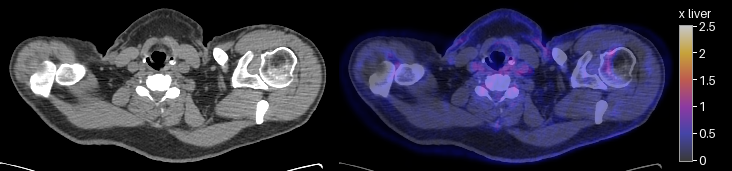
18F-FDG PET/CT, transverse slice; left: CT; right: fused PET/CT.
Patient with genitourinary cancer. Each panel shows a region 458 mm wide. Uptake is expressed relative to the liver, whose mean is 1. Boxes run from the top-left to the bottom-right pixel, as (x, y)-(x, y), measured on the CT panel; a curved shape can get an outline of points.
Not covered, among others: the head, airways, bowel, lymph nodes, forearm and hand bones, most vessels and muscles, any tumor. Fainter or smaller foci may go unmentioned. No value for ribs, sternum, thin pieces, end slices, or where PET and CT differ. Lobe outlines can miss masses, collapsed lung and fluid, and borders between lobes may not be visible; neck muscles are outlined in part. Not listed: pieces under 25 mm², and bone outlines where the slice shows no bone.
Level of the middle cervical spine.
| Structure | Location | Uptake |
|---|---|---|
| left deep back muscles (part) | (165, 102)-(179, 121) | mean uptake 0.4 times the liver's |
| left clavicle | (213, 48)-(227, 65) | mean uptake 0.3 times the liver's |
| right clavicle | (56, 64)-(86, 84) | mean uptake 0.4 times the liver's |
| left humerus | (259, 47)-(296, 87) | mean uptake 0.3 times the liver's |
| left scapula | (232, 51)-(269, 89) and (256, 100)-(268, 123) | mean uptake 0.4 times the liver's |
| right scapula | (30, 61)-(56, 97) | mean uptake 0.2 times the liver's |
| cervical vertebrae (parts of two levels) | (146, 74)-(168, 90) and (167, 78)-(170, 85) and (137, 86)-(146, 91) and (167, 88)-(178, 94) and (136, 90)-(152, 99) and (161, 94)-(177, 101) | mean uptake 0.6 times the liver's |